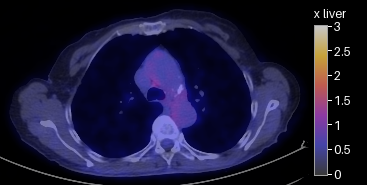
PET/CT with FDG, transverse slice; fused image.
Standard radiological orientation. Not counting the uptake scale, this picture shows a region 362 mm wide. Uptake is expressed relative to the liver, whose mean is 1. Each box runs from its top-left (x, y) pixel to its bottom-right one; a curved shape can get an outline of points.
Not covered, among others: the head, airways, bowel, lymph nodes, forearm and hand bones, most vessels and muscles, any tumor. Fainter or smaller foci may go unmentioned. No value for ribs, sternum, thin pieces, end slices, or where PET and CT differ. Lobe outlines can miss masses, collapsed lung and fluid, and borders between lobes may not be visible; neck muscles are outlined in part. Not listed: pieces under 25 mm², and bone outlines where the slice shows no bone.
Thoracic level.
Left lower lobe at (183, 129) to (236, 151). Right lower lobe at (142, 133) to (149, 148). Left upper lobe (159, 28) to (250, 140): mean uptake 0.2 times the liver's. Right upper lobe (72, 35) to (160, 157): mean uptake 0.2 times the liver's. Aorta, (145, 50) to (181, 90) and (172, 100) to (196, 127), mean uptake 0.7 times the liver's. Left deep back muscles at (173, 155) to (194, 167). Right deep back muscles (140, 156) to (164, 168): mean uptake 0.4 times the liver's. Left scapula: outline (271, 100) (276, 100) (278, 103) (277, 105) (268, 111) (258, 133) (245, 149) (246, 144) (254, 136) (262, 123) (266, 107). Right scapula: (41, 120) to (92, 166). Sternum at (140, 21) to (165, 34). Vertebrae (parts of two levels): (154, 118) to (177, 138) and (166, 134) to (193, 159) and (155, 139) to (163, 152) and (162, 154) to (172, 164). Right ribs at (89, 48) to (100, 64) and (66, 109) to (71, 123) and (70, 130) to (80, 143) and (125, 138) to (155, 161) and (89, 151) to (103, 161). Left ribs: (244, 72) to (252, 90) and (251, 102) to (256, 116) and (238, 131) to (249, 147) and outline (181, 135) (195, 150) (218, 156) (201, 159) (193, 155) (180, 144) (179, 138).